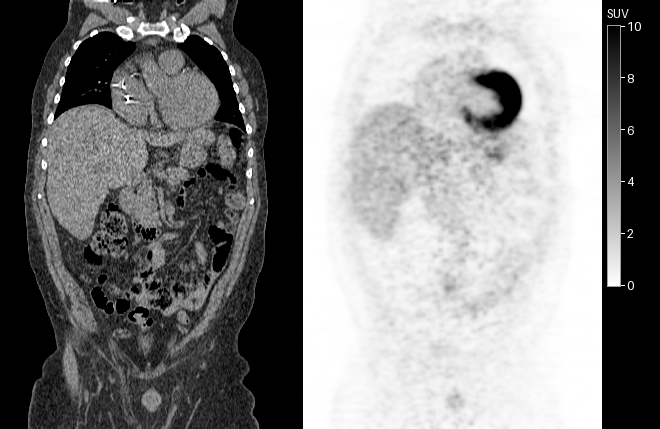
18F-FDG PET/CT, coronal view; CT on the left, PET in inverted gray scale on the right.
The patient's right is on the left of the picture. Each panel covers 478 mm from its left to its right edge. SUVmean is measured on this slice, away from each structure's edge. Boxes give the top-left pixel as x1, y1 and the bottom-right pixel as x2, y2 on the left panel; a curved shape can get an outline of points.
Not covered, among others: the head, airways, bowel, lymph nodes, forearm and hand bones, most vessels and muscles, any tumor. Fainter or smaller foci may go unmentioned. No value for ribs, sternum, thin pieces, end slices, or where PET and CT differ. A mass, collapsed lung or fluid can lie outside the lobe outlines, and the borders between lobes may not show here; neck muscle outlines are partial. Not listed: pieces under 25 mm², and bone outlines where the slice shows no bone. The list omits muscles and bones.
The plane lies in the middle of the trunk.
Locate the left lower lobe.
At x1=232 y1=120 x2=244 y2=130.
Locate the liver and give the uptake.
At x1=46 y1=105 x2=213 y2=239; SUVmean about 2.6.
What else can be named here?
Pancreas: x1=129 y1=182 x2=155 y2=222 and x1=166 y1=167 x2=188 y2=184 and x1=123 y1=208 x2=127 y2=213; SUVmean about 2.0
Main pulmonary artery: x1=159 y1=51 x2=182 y2=74; SUVmean about 1.8
Aorta: x1=142 y1=58 x2=165 y2=91; SUVmean about 2.2
Myocardium: outline 182,71 202,73 213,82 217,90 217,96 219,97 217,111 205,125 196,126 195,128 171,128 164,123 161,117 159,101 165,113 177,122 196,120 205,114 209,108 210,94 205,83 193,78 191,80 178,81 177,83 168,80 168,77 173,73 181,73; over SUV 10, where the scale ends
Right middle lobe: x1=55 y1=69 x2=112 y2=115; SUVmean about 0.6
Left ventricle: x1=157 y1=79 x2=209 y2=121; SUVmean about 6.6
Right upper lobe: x1=67 y1=32 x2=134 y2=74; SUVmean about 0.5
Right atrium: x1=112 y1=66 x2=152 y2=123; SUVmean about 1.9
Left upper lobe: outline 191,36 200,37 221,54 229,71 231,87 235,94 241,121 229,123 228,121 215,119 222,106 222,99 218,95 214,82 187,55 187,52 178,46 184,43 187,37; SUVmean about 0.6
Urinary bladder: x1=143 y1=343 x2=147 y2=346
Stomach: x1=179 y1=137 x2=205 y2=168; SUVmean about 3.7
Portal and splenic vein: x1=135 y1=172 x2=146 y2=181